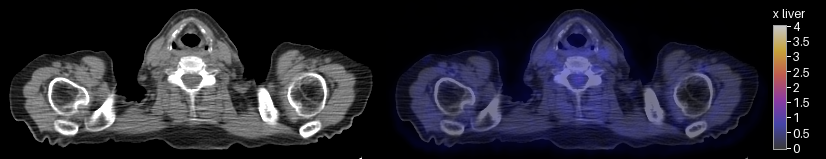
FDG PET/CT, axial slice; CT on the left, PET fused with CT on the right.
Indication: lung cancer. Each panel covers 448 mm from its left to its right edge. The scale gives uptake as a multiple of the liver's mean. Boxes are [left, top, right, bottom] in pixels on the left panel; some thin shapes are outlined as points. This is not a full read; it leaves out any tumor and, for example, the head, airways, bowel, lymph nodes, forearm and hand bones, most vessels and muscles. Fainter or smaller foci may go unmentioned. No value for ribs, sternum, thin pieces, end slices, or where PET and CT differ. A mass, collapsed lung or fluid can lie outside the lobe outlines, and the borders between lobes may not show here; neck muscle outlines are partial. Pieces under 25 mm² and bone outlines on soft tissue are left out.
The slice passes through the middle of the neck.
[{"structure": "left paraspinal muscles (part)", "location": "[198, 97, 217, 120]", "uptake": "about 0.6 x liver"}, {"structure": "right paraspinal muscles (part)", "location": "[165, 95, 184, 117]", "uptake": "about 0.5 x liver"}, {"structure": "left clavicle", "location": "[260, 90, 278, 124]", "uptake": "about 0.3 x liver"}, {"structure": "right clavicle", "location": "[87, 101, 113, 128]"}, {"structure": "left humerus", "location": "[287, 73, 326, 117]", "uptake": "about 0.1 x liver"}, {"structure": "right humerus", "location": "[48, 77, 88, 117]", "uptake": "about 0.2 x liver"}, {"structure": "left scapula", "location": "[300, 119, 319, 136]"}, {"structure": "right scapula", "location": "[55, 117, 77, 133]", "uptake": "about 0.3 x liver"}, {"structure": "cervical vertebrae (parts of two levels)", "location": "[181, 57, 201, 63] and outline 180,62 186,66 203,63 206,72 217,71 213,76 214,82 201,86 192,101 185,89 168,80 169,75 165,71 177,71"}]